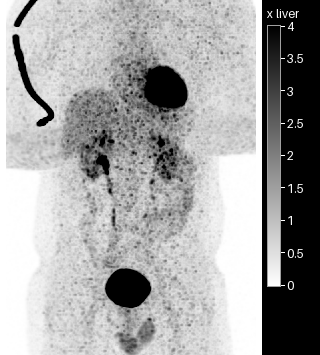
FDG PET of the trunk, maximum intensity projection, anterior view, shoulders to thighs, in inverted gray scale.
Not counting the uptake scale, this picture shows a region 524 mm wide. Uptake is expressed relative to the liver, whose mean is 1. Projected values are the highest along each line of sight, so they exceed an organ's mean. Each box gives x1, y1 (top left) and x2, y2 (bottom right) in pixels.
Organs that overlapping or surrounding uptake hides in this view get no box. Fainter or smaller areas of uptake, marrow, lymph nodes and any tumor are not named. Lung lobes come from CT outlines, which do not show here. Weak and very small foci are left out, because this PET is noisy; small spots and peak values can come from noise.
Visible uptake, head to foot:
- Heart: x1=107 y1=54 x2=189 y2=117; peak above the display maximum of 4 x liver
- Liver: x1=60 y1=87 x2=173 y2=163; around 1.9 on the scale as projected
- Left kidney: x1=142 y1=125 x2=185 y2=185; peak above the display maximum of 4 x liver
- Right kidney: x1=76 y1=121 x2=117 y2=183; peak above the display maximum of 4 x liver
- Bladder: x1=104 y1=270 x2=152 y2=310; peak above the display maximum of 4 x liver
Increased uptake in or beside the right arm covers x1=11 y1=33 x2=54 y2=126 (peak above the display maximum of 4 x liver). Focal uptake in or beside the right arm, at x1=13 y1=0 x2=38 y2=27: peak above the display maximum of 4 x liver. A focus of increased uptake lies in the region below the hip bones, near the midline, at x1=117 y1=332 x2=138 y2=354; up to 3.1 x liver. Tracer in an arm vein, in the injection line or on the skin can give uptake in or beside an arm.
Further areas of uptake project over the abdomen or pelvis at x1=137 y1=317 x2=155 y2=342, x1=103 y1=156 x2=113 y2=196, x1=112 y1=267 x2=140 y2=273 and x1=110 y1=208 x2=115 y2=226; highest among them: peak above the display maximum of 4 x liver.